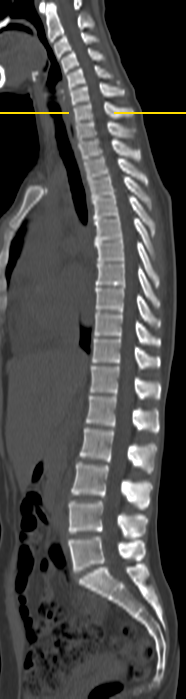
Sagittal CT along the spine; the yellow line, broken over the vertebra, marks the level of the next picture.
The slice is at C7.
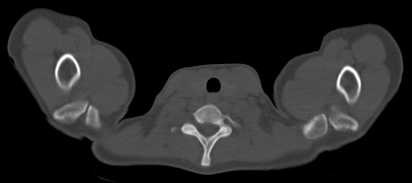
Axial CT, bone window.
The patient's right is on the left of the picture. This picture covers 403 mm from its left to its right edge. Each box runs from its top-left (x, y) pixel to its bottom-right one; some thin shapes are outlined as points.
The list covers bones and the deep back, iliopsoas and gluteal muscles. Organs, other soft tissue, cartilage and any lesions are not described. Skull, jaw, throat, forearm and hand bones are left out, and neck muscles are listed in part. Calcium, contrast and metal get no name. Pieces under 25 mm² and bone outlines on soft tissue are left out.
| Structure | Location |
|---|---|
| C7 vertebra | outline (203, 106) (214, 106) (239, 124) (231, 127) (230, 134) (214, 142) (208, 153) (210, 163) (207, 166) (202, 164) (203, 146) (199, 139) (182, 131) (183, 126) (193, 126) (205, 138) (219, 131) (220, 127) (214, 123) (195, 120) (192, 113) |
| left clavicle | (301, 114) to (327, 137) |
| right clavicle | (86, 106) to (101, 127) |
| left humerus | (336, 64) to (360, 105) |
| right humerus | (55, 52) to (80, 93) |
| left scapula | (329, 105) to (357, 130) |
| right scapula | (54, 95) to (87, 121) |
| left deep back muscles (part) | (213, 139) to (240, 159) |
| right deep back muscles (part) | (171, 136) to (200, 156) |